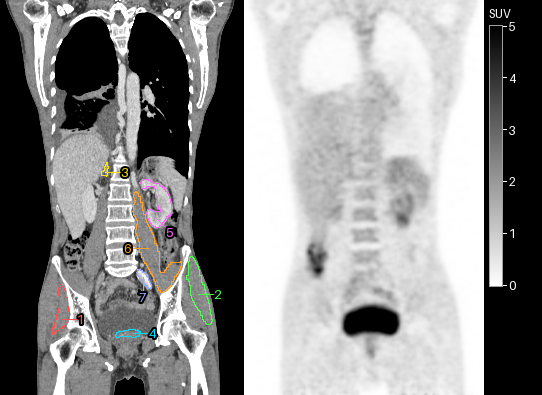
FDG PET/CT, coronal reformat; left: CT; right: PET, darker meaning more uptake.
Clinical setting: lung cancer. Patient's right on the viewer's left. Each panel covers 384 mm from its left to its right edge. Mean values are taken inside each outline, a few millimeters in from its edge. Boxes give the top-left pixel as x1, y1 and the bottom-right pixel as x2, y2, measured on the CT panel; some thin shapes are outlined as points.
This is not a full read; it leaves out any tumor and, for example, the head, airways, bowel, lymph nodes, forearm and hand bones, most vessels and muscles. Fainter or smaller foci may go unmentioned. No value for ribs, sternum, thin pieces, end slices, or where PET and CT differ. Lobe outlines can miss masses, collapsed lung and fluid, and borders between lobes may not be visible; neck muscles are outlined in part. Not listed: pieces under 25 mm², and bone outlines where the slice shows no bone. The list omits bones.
The plane lies in the middle of the trunk.
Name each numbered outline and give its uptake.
1: right gluteus minimus, SUVmean 0.7
2: left gluteus medius, SUVmean 0.7
3: right adrenal gland
4: urinary bladder, peak above SUV 5, the top of the scale
5: left kidney, SUVmean 2.1
6: left iliopsoas, SUVmean 0.6
7: left iliac vein, SUVmean 0.9
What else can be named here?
Left adrenal gland: x1=139 y1=171 x2=142 y2=176
Right kidney: x1=82 y1=187 x2=96 y2=221; SUVmean 1.8
Liver: x1=52 y1=134 x2=108 y2=235; SUVmean 1.3
Left lower lobe: x1=138 y1=102 x2=188 y2=176; SUVmean 0.5
Right lower lobe: x1=56 y1=56 x2=114 y2=133 and x1=113 y1=79 x2=116 y2=85; SUVmean 1.1
Right middle lobe: x1=93 y1=120 x2=112 y2=137 and x1=79 y1=84 x2=100 y2=98 and x1=59 y1=134 x2=67 y2=136
Left upper lobe: x1=129 y1=13 x2=188 y2=126; SUVmean 0.2
Right upper lobe: x1=55 y1=17 x2=116 y2=85; SUVmean 0.1
Spleen: x1=160 y1=159 x2=185 y2=209; SUVmean 1.6
Stomach: x1=143 y1=157 x2=169 y2=179; SUVmean 2.0
Aorta: x1=125 y1=71 x2=140 y2=162; SUVmean 1.3
Right iliac vein: x1=96 y1=271 x2=104 y2=286
Pulmonary artery: x1=144 y1=87 x2=153 y2=101
Right deep back muscles: x1=99 y1=0 x2=110 y2=6
Right gluteus medius: x1=38 y1=267 x2=58 y2=340; SUVmean 0.7
Left gluteus minimus: x1=181 y1=280 x2=201 y2=326; SUVmean 0.7
Right iliopsoas: outline 102,195 105,204 103,255 93,275 89,292 87,295 83,295 69,285 62,273 61,264 72,277 85,271 83,269 85,247 96,220 97,206; SUVmean 0.7
Increased uptake in or close to the urinary bladder lies at x1=99 y1=307 x2=153 y2=333; peak above SUV 5, the top of the scale.
There is increased uptake outside the named organs at x1=71 y1=267 x2=76 y2=271 (peak SUV 4.7 in this picture). Uptake is also increased at x1=115 y1=306 x2=131 y2=308 (peak SUV 4.7 in this picture).